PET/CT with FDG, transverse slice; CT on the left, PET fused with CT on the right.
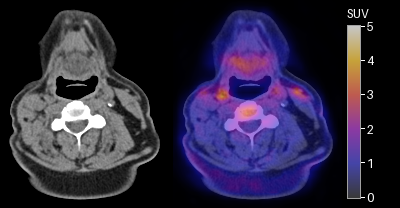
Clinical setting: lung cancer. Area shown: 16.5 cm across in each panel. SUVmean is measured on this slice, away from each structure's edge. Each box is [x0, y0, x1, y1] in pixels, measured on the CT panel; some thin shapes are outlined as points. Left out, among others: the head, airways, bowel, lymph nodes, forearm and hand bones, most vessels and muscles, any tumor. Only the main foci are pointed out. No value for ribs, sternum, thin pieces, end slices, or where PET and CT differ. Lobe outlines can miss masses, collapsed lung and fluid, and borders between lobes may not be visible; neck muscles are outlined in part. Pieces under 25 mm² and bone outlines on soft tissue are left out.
The slice passes through the middle of the neck.
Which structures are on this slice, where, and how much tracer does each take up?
| Structure | Location |
|---|---|
| cervical vertebrae (parts of two levels) | [67, 101, 83, 109] and outline 86,106 99,106 88,112 91,116 102,116 105,123 87,128 79,136 79,145 76,135 63,128 52,128 52,123 63,117 54,110 65,109 67,115 76,119 64,120 63,125 76,133 82,132 89,123 89,118 80,119 78,116 83,114 |